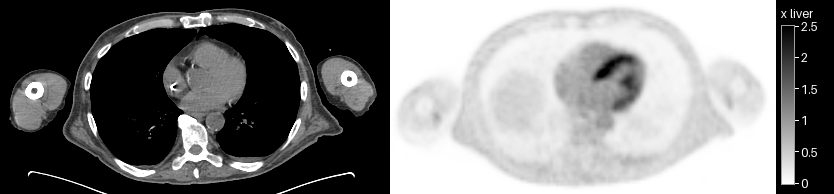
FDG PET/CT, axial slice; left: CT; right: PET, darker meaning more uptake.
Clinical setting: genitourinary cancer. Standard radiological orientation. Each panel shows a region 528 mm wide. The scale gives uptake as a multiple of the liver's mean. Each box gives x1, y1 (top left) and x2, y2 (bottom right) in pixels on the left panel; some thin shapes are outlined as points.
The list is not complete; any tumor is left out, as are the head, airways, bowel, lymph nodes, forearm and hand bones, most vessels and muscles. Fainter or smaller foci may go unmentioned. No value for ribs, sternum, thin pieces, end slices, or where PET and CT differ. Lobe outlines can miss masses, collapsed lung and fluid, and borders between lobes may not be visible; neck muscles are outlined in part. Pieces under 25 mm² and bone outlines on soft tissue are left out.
The slice passes through the chest.
Left lower lobe, x1=216 y1=82 x2=299 y2=158, mean uptake 0.2 times the liver's. The right lower lobe is at x1=91 y1=88 x2=181 y2=165, mean uptake 0.3 times the liver's. Right middle lobe x1=91 y1=32 x2=194 y2=102: mean uptake 0.2 times the liver's. Left upper lobe x1=198 y1=25 x2=298 y2=101: mean uptake 0.2 times the liver's. Right upper lobe at x1=148 y1=29 x2=195 y2=37. Myocardium outline 229,54 242,57 249,68 249,81 245,90 233,100 227,97 239,84 238,67 230,64 218,74 208,72 208,69: mean uptake 2.0 times the liver's. Left atrium x1=182 y1=87 x2=226 y2=112: mean uptake 1.0 times the liver's. Right atrium x1=161 y1=60 x2=185 y2=96: mean uptake 0.8 times the liver's. Left ventricle, x1=205 y1=65 x2=239 y2=96, mean uptake 1.2 times the liver's. The right ventricle is at x1=188 y1=41 x2=229 y2=68, mean uptake 1.0 times the liver's. Aorta x1=205 y1=112 x2=223 y2=130 and x1=185 y1=71 x2=203 y2=88: mean uptake 0.9 times the liver's. The left deep back muscles are at x1=200 y1=163 x2=230 y2=176, mean uptake 0.4 times the liver's. The right deep back muscles are at x1=163 y1=163 x2=193 y2=177, mean uptake 0.5 times the liver's. Left humerus x1=341 y1=70 x2=356 y2=86: mean uptake 0.3 times the liver's. Right humerus x1=25 y1=82 x2=43 y2=99: mean uptake 0.4 times the liver's. Sternum at x1=183 y1=14 x2=206 y2=27. Vertebrae (parts of two levels) x1=172 y1=123 x2=221 y2=169 and x1=194 y1=169 x2=197 y2=176: mean uptake 0.6 times the liver's. The right ribs are at x1=126 y1=26 x2=138 y2=36 and x1=97 y1=45 x2=109 y2=57 and x1=85 y1=73 x2=91 y2=90 and x1=88 y1=114 x2=96 y2=136 and outline 116,160 139,170 153,170 154,172 145,175 136,175 121,168. The left ribs are at x1=250 y1=19 x2=264 y2=28 and x1=287 y1=44 x2=298 y2=61 and x1=301 y1=82 x2=306 y2=100 and x1=281 y1=119 x2=299 y2=149 and x1=231 y1=162 x2=262 y2=171.